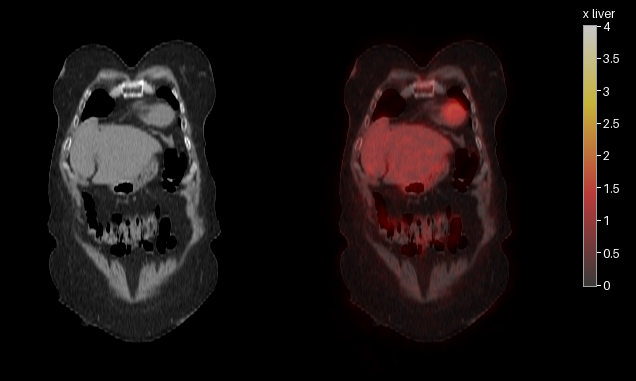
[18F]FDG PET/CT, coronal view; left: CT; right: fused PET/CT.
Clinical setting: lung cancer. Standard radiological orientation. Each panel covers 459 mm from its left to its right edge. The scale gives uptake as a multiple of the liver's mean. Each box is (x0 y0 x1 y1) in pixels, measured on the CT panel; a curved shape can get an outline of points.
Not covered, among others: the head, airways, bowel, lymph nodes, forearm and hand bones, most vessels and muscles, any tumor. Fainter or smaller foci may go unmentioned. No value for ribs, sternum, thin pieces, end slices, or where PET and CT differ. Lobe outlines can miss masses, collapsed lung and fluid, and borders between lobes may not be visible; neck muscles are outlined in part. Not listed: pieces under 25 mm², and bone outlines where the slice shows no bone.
The plane lies in the front part of the trunk.
Outlined structures:
Gallbladder: (81 178 85 183)
Liver: (70 119 161 183); here 0.9 times the whole liver's mean
Right middle lobe: (83 91 112 118); mean uptake 0.2 times the liver's
Left upper lobe: outline 162,87 166,87 166,90 170,91 170,93 173,94 178,105 174,105 172,100 168,99 167,96 160,96 160,94 157,93 157,91 162,90
Stomach: outline 152,159 156,159 158,162 158,171 148,183 143,183 139,189 135,190 135,193 128,193 127,196 122,196 121,193 112,193 112,190 109,189 109,184 128,181 134,175 138,175 143,166 148,166; mean uptake 0.8 times the liver's
Myocardium: (156 106 173 124)
Left ventricle: (161 112 168 121)
Right ventricle: (141 103 157 124)
Sternum: (120 78 143 96)